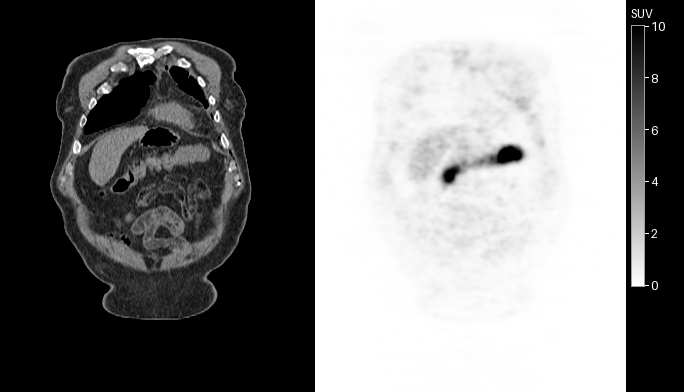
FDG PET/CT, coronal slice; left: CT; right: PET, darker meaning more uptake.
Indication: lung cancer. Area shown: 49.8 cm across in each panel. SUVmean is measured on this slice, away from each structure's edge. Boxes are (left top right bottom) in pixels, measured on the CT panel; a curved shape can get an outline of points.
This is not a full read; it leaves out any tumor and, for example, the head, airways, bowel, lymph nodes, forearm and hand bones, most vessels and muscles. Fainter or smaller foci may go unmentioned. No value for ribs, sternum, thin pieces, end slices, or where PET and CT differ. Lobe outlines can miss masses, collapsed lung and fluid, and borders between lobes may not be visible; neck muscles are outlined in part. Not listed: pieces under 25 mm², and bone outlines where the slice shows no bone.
The plane lies in the front part of the trunk.
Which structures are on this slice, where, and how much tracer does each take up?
Liver (88 126 147 187): mean SUV 1.9. Middle lobe of the right lung, (84 94 146 132), mean SUV 0.4. Upper lobe of the left lung outline 171,68 179,68 186,71 187,76 198,84 207,106 204,106 201,100 179,87 171,76: mean SUV 0.8. Upper lobe of the right lung, (112 71 154 93), mean SUV 0.5. Stomach with its contents, (139 128 178 147), mean SUV 1.2. Right ventricle, (151 101 192 128), mean SUV 0.9. Sternum: (135 47 154 67). Right ribs: (98 84 106 93) and (88 99 96 108) and (80 114 85 125) and (73 141 79 153). The left ribs are at (179 58 189 67) and (198 77 203 85) and (209 96 214 104) and (214 111 219 121) and (220 135 227 147).
There is also increased uptake at (158 144 208 164) and (126 161 153 185) (brightest of these: peak above the display maximum of SUV 10), outside the named organs.